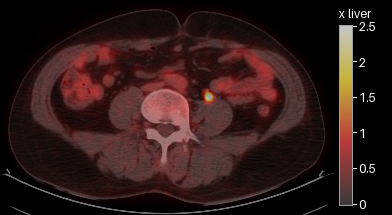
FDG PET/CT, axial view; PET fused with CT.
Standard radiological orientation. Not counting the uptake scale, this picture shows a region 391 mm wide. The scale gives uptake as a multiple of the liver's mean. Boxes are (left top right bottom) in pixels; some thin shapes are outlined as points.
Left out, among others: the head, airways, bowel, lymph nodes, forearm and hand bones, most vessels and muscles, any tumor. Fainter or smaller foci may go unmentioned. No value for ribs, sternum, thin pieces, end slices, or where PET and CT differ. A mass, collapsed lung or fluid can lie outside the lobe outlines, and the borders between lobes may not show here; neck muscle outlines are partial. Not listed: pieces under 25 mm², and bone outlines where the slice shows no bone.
Abdominal level.
On this slice:
- Aorta: (171 76 187 89)
- IVC: (153 83 161 87)
- Left paraspinal muscles: (170 146 229 186); about 0.2 x liver
- Right paraspinal muscles: (101 140 159 179); about 0.2 x liver
- Left psoas muscle: (196 100 229 135); about 0.2 x liver
- Right psoas muscle: (111 88 141 127); about 0.3 x liver
- Vertebra: (141 90 198 161); about 0.6 x liver
There is also increased uptake at (206 94 211 99) (peak above the display maximum of 2.5 x liver), outside the named organs.